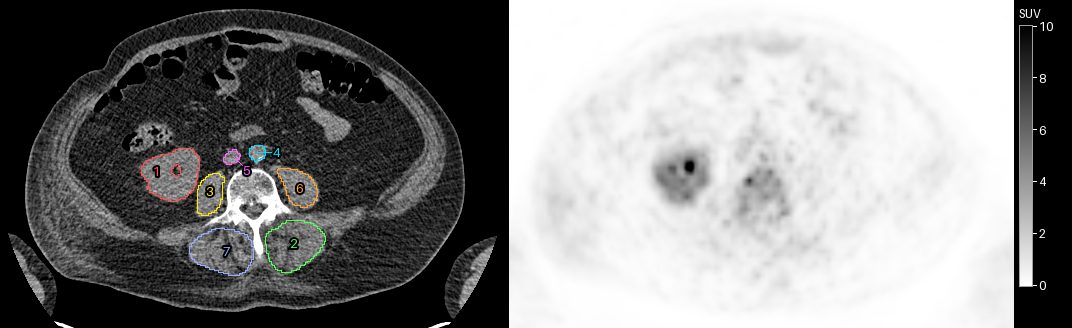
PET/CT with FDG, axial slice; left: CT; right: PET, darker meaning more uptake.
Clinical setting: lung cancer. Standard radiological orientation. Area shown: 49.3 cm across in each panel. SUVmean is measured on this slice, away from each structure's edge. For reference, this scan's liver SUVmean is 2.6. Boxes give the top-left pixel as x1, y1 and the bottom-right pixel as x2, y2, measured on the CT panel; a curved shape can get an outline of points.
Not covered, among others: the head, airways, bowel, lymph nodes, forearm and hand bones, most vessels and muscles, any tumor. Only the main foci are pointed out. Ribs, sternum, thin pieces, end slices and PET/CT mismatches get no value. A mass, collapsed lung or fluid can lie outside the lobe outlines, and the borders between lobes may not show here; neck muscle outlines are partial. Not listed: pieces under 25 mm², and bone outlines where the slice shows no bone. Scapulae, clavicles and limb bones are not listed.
Abdominal level.
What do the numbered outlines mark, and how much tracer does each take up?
1: right kidney, SUVmean about 4.5, above the liver
2: left deep back muscles, SUVmean about 1.1
3: right psoas, SUVmean about 1.1
4: aorta, SUVmean about 1.9, below the liver
5: inferior vena cava
6: left psoas, SUVmean about 1.1
7: right deep back muscles, SUVmean about 0.9
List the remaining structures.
Vertebra: outline 242,170 261,170 271,176 278,198 289,210 278,212 272,220 264,218 261,221 258,227 260,255 253,243 255,231 243,218 237,223 215,221 207,224 227,209 227,185 232,176; SUVmean about 3.6
Increased uptake in or close to the right kidney lies at x1=147 y1=155 x2=197 y2=200; peak over SUV 10, where the scale ends.